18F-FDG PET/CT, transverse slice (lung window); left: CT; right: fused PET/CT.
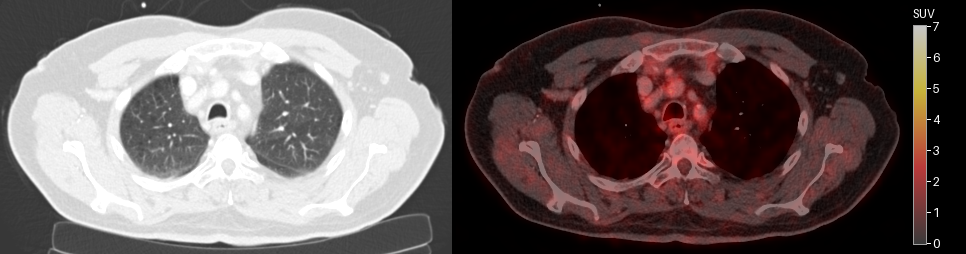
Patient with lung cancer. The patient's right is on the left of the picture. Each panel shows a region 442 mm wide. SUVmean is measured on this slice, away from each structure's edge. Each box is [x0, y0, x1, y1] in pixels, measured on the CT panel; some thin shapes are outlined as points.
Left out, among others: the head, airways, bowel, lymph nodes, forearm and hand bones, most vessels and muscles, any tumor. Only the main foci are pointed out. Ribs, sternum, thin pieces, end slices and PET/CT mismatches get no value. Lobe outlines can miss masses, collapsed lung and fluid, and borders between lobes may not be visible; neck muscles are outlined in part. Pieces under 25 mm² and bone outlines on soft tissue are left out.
Thoracic level.
| Structure | Location | Uptake |
|---|---|---|
| left lower lobe | outline 256,155 291,169 309,172 298,177 287,178 262,165 | - |
| left upper lobe | [245, 61, 343, 171] | SUVmean 0.5 |
| right upper lobe | [120, 75, 209, 178] | SUVmean 0.5 |
| left deep back muscles | [234, 179, 266, 205] | SUVmean 0.8 |
| right deep back muscles | [190, 179, 226, 205] | SUVmean 1.0 |
| left scapula | outline 374,143 383,145 386,150 371,156 365,174 349,191 346,203 352,210 350,213 318,206 302,211 307,205 329,203 342,197 363,172 369,147 | - |
| right scapula | outline 67,141 81,143 93,178 106,191 138,205 140,218 133,207 116,202 110,202 103,211 92,207 97,197 96,189 78,157 63,148 | SUVmean 0.7 |
| sternum | [187, 38, 262, 61] | - |
| vertebrae (parts of two levels) | [213, 135, 239, 154] and outline 237,153 239,163 245,169 261,176 259,183 246,177 233,177 236,162 229,155 219,161 223,175 217,175 201,186 194,183 216,165 217,156 and [228, 193, 232, 203] | - |
| right ribs | [156, 53, 183, 74] and [116, 90, 129, 109] and [113, 138, 122, 160] and outline 211,153 213,161 210,166 192,181 166,191 145,188 133,177 167,184 178,181 203,164 | - |
| left ribs | [276, 49, 289, 61] and [314, 66, 332, 83] and [342, 112, 350, 135] and [325, 152, 343, 175] and [243, 153, 256, 166] | - |